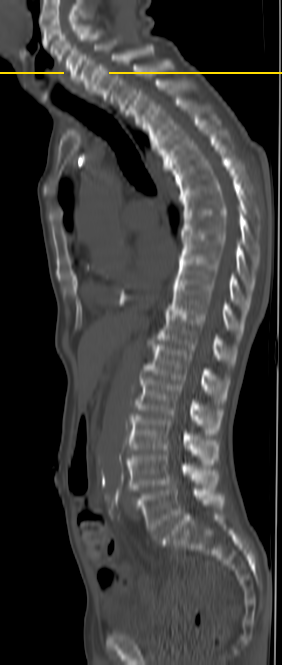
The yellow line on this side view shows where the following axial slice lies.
The slice is at C6.
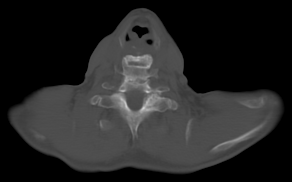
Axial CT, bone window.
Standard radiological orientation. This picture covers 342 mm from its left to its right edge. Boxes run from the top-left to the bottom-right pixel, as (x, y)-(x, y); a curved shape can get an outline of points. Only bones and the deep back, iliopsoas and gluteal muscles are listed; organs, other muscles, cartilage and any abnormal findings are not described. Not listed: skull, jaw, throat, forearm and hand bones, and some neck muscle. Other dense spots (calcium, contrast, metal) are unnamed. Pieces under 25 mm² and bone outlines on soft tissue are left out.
Part of C5 at (127, 55)-(149, 61). C6 vertebra at (122, 64)-(157, 80). The part of C7 is at (102, 79)-(168, 97). Part of T1: outline (114, 94) (122, 96) (132, 111) (139, 110) (148, 98) (157, 96) (169, 99) (171, 107) (163, 111) (152, 111) (138, 124) (133, 136) (127, 120) (117, 109) (98, 105) (101, 96). Part of T2 at (100, 121)-(109, 129). Left 1st rib at (171, 100)-(177, 108). The right 1st rib is at (89, 95)-(101, 104). Left clavicle at (246, 102)-(255, 106). Left scapula: (215, 131)-(253, 149). Left deep back muscles: (139, 116)-(163, 146). Right deep back muscles: (105, 112)-(128, 147).